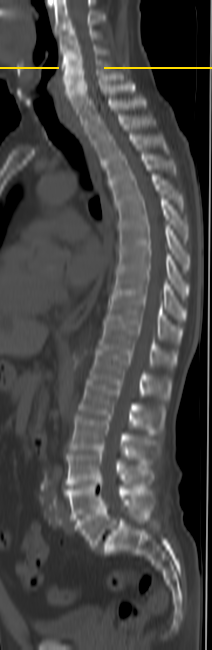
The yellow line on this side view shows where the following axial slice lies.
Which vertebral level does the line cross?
The line runs through the body of C5.
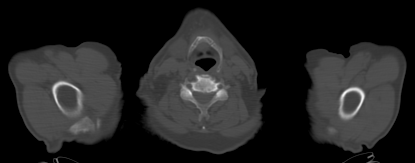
Transverse CT slice, bone window.
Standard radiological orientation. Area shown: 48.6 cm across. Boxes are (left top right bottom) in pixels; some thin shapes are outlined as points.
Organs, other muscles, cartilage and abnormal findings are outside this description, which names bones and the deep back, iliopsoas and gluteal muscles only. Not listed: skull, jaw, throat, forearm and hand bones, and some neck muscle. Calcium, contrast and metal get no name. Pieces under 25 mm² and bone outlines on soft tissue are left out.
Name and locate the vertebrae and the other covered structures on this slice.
[{"structure": "C5 vertebra", "location": "outline 205,74 216,82 221,79 225,86 228,85 225,90 227,97 212,103 206,110 208,117 199,119 200,110 192,101 183,99 181,92 204,105 223,86 218,84 217,89 203,92 191,89 190,83 181,84 186,79 189,82 195,81 196,76"}, {"structure": "part of C6", "location": "(181 86 192 96)"}, {"structure": "left humerus", "location": "(339 86 364 120)"}, {"structure": "right humerus", "location": "(52 80 82 116)"}, {"structure": "right scapula", "location": "(71 117 89 132)"}, {"structure": "left deep back muscles (part)", "location": "(214 114 221 120)"}]